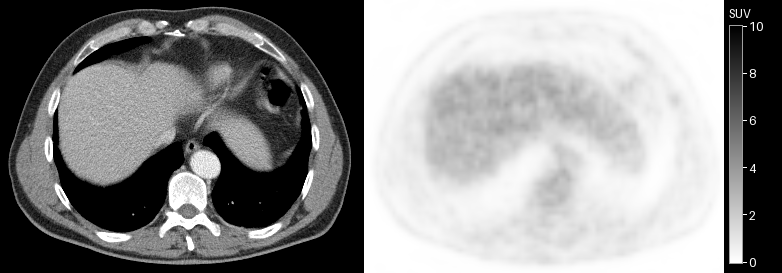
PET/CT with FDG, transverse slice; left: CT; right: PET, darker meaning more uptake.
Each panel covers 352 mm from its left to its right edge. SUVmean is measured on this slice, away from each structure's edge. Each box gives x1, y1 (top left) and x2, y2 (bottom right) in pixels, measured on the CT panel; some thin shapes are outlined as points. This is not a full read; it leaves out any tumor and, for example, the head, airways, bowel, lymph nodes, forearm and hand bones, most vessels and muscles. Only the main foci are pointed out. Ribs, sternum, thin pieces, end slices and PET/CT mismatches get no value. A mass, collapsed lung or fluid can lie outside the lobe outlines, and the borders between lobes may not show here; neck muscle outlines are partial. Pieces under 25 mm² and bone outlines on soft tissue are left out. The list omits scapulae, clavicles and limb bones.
Lower chest and upper abdomen.
Liver x1=58 y1=63 x2=199 y2=183 and x1=220 y1=120 x2=266 y2=160: SUVmean about 2.6. The left lower lobe is at outline 300,92 308,117 311,146 299,194 285,213 268,225 243,227 227,222 216,210 212,199 223,166 220,157 204,140 215,132 232,156 250,171 279,169 290,159 303,136 304,107, SUVmean about 0.4. The right lower lobe is at outline 55,114 55,145 63,163 78,180 96,187 114,186 128,180 153,155 170,144 179,143 182,163 169,174 162,205 149,222 134,230 113,231 99,227 76,210 64,191 53,157, SUVmean about 0.5. The right middle lobe is at outline 140,37 148,40 119,53 110,53 76,70 79,64 101,47. Right ventricle: x1=189 y1=63 x2=231 y2=99. Aorta, x1=190 y1=151 x2=220 y2=177, SUVmean about 1.8. Inferior vena cava: x1=153 y1=127 x2=174 y2=146. Left deep back muscles, x1=195 y1=229 x2=242 y2=251, SUVmean about 1.0. The right deep back muscles are at x1=138 y1=229 x2=183 y2=251, SUVmean about 1.0. The vertebrae (parts of two levels) are at x1=169 y1=172 x2=206 y2=211 and x1=160 y1=212 x2=219 y2=236 and x1=186 y1=235 x2=192 y2=250, SUVmean about 2.3. The right ribs are at x1=75 y1=43 x2=93 y2=62 and x1=49 y1=91 x2=58 y2=114 and x1=46 y1=138 x2=52 y2=160 and x1=56 y1=185 x2=69 y2=208 and x1=98 y1=232 x2=129 y2=240. Left ribs: x1=256 y1=39 x2=285 y2=60 and x1=301 y1=86 x2=312 y2=108 and x1=312 y1=126 x2=319 y2=150 and x1=302 y1=171 x2=311 y2=196 and x1=249 y1=224 x2=279 y2=237.